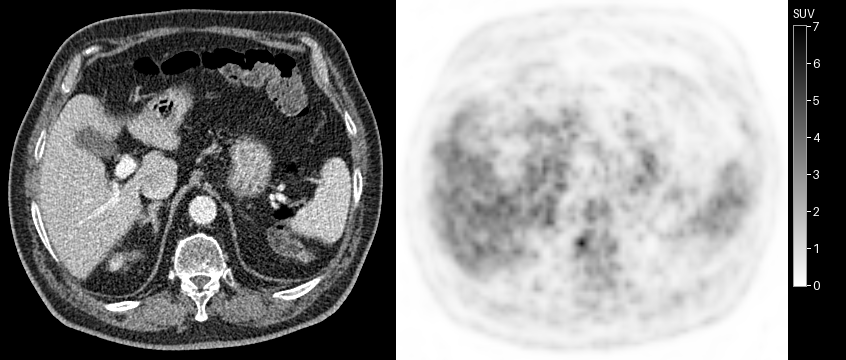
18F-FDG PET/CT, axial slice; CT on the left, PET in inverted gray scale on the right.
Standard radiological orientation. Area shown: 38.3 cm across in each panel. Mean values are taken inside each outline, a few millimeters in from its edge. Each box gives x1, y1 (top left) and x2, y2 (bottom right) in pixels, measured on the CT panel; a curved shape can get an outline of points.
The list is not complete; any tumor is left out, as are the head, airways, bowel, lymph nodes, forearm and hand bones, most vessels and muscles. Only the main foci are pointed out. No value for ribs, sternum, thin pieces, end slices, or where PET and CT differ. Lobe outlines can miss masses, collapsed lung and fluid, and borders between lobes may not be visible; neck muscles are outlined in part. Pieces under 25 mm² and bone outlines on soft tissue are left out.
Abdominal level.
[{"structure": "right adrenal gland", "location": "x1=139 y1=202 x2=161 y2=231"}, {"structure": "gallbladder", "location": "x1=73 y1=128 x2=117 y2=157", "uptake": "SUVmean about 1.6, below the liver"}, {"structure": "right kidney", "location": "x1=108 y1=249 x2=140 y2=270"}, {"structure": "liver", "location": "x1=39 y1=94 x2=177 y2=278 and x1=127 y1=114 x2=180 y2=150", "uptake": "SUVmean about 2.9"}, {"structure": "spleen", "location": "x1=290 y1=158 x2=350 y2=242", "uptake": "SUVmean about 2.4, below the liver"}, {"structure": "stomach", "location": "x1=228 y1=137 x2=270 y2=194 and x1=141 y1=86 x2=190 y2=125", "uptake": "SUVmean about 2.0, below the liver"}, {"structure": "aorta", "location": "x1=188 y1=195 x2=215 y2=224", "uptake": "SUVmean about 2.6, similar to the liver"}, {"structure": "inferior vena cava", "location": "x1=141 y1=172 x2=175 y2=197", "uptake": "SUVmean about 2.7, similar to the liver"}, {"structure": "portal and splenic vein", "location": "x1=116 y1=155 x2=137 y2=177 and x1=275 y1=194 x2=284 y2=201", "uptake": "SUVmean about 2.0, below the liver"}, {"structure": "left deep back muscles", "location": "x1=208 y1=292 x2=277 y2=322", "uptake": "SUVmean about 1.0"}, {"structure": "right deep back muscles", "location": "x1=130 y1=295 x2=193 y2=325", "uptake": "SUVmean about 0.9"}, {"structure": "vertebrae (parts of two levels)", "location": "x1=174 y1=234 x2=225 y2=289 and outline 183,290 199,294 211,290 214,293 204,305 207,318 202,321 195,319 199,313 199,306", "uptake": "SUVmean about 2.4"}, {"structure": "right ribs", "location": "x1=36 y1=131 x2=44 y2=157 and x1=31 y1=202 x2=52 y2=253 and x1=105 y1=302 x2=138 y2=310"}, {"structure": "left ribs", "location": "x1=345 y1=112 x2=355 y2=133 and x1=355 y1=169 x2=361 y2=201 and x1=223 y1=269 x2=232 y2=282 and outline 321,275 317,284 295,298 274,296 278,292 289,291 304,285"}]